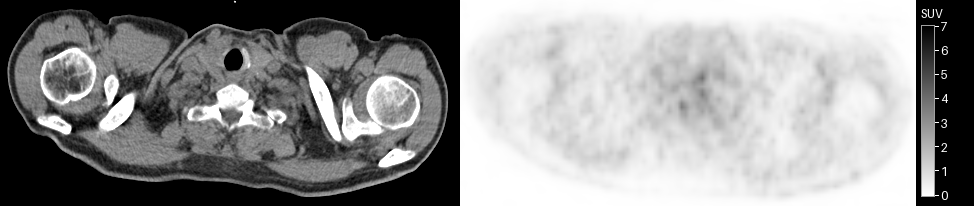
FDG PET/CT, transverse slice; CT on the left, PET in inverted gray scale on the right.
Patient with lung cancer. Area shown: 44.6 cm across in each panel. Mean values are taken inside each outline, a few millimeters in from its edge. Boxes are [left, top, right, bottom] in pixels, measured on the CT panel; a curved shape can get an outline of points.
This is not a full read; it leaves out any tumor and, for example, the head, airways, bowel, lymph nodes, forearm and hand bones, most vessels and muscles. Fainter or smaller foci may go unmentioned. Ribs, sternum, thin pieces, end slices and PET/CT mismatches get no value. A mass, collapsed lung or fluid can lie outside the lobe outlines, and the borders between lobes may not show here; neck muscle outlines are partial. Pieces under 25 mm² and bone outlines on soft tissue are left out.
Level of the thoracic inlet.
The left lobe of the thyroid is at [253, 51, 260, 69]. Right lobe of the thyroid: [207, 60, 220, 77]. The left paraspinal muscles are at [236, 127, 267, 157], mean SUV 1.1. Right paraspinal muscles [188, 123, 219, 149]: mean SUV 1.1. Left clavicle, outline 308,68 321,79 328,92 342,141 331,135 324,121 310,84, mean SUV 0.6. The right clavicle is at [98, 95, 133, 131], mean SUV 1.0. Left humerus, [366, 76, 419, 129], mean SUV 0.5. The right humerus is at [40, 47, 95, 104], mean SUV 0.6. The left scapula is at [341, 102, 384, 141] and [380, 148, 413, 166], mean SUV 0.9. Right scapula, [39, 115, 70, 133] and [105, 76, 117, 104], mean SUV 0.6. The vertebrae (parts of two levels) are at [216, 84, 247, 106] and [239, 103, 273, 128] and [188, 104, 221, 120], mean SUV 1.7. The left rib is at [269, 111, 286, 122].